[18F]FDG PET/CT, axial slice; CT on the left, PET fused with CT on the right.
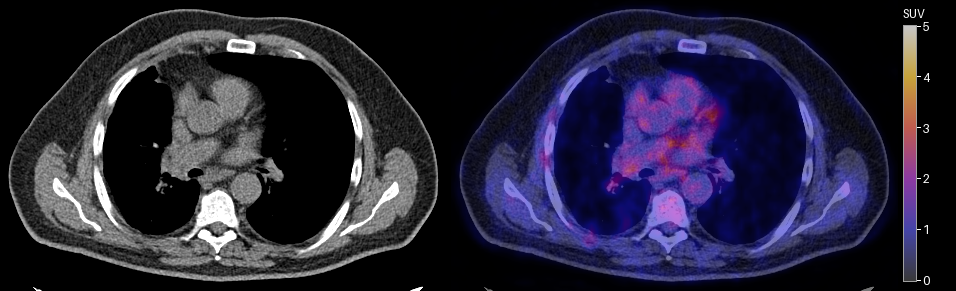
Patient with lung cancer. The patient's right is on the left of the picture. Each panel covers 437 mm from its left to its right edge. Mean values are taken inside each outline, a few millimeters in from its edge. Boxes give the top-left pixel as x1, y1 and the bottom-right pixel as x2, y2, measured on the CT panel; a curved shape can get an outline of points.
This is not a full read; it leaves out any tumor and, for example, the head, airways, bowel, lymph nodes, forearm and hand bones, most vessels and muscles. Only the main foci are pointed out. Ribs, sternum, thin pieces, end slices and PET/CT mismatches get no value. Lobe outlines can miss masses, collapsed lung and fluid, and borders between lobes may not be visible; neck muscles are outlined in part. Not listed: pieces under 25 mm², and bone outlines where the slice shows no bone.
Chest.
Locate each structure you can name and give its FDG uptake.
[{"structure": "left lower lobe", "location": "x1=247 y1=158 x2=352 y2=243", "uptake": "SUVmean about 0.5"}, {"structure": "right lower lobe", "location": "x1=104 y1=158 x2=199 y2=233 and x1=139 y1=174 x2=146 y2=179", "uptake": "SUVmean about 0.6"}, {"structure": "right middle lobe", "location": "x1=104 y1=80 x2=169 y2=163", "uptake": "SUVmean about 0.4"}, {"structure": "left upper lobe", "location": "x1=209 y1=54 x2=352 y2=168", "uptake": "SUVmean about 0.4"}, {"structure": "right upper lobe", "location": "x1=124 y1=146 x2=163 y2=185 and x1=133 y1=67 x2=159 y2=83"}, {"structure": "right atrium", "location": "x1=176 y1=89 x2=192 y2=113"}, {"structure": "aorta", "location": "x1=187 y1=101 x2=222 y2=133 and x1=230 y1=172 x2=262 y2=203", "uptake": "SUVmean about 1.4"}, {"structure": "main pulmonary artery", "location": "x1=213 y1=77 x2=249 y2=119", "uptake": "SUVmean about 1.5"}, {"structure": "pulmonary artery", "location": "x1=172 y1=140 x2=214 y2=173", "uptake": "SUVmean about 1.7"}, {"structure": "left deep back muscles", "location": "x1=223 y1=241 x2=260 y2=262", "uptake": "SUVmean about 0.8"}, {"structure": "right deep back muscles", "location": "x1=173 y1=240 x2=211 y2=257", "uptake": "SUVmean about 0.7"}, {"structure": "left scapula", "location": "outline 394,182 397,184 397,193 380,204 367,221 342,234 349,226 365,220 384,192"}, {"structure": "right scapula", "location": "outline 55,179 79,204 83,215 100,229 96,229 84,221 71,200 55,192 53,188"}, {"structure": "sternum", "location": "x1=227 y1=39 x2=254 y2=52"}, {"structure": "vertebra", "location": "x1=200 y1=190 x2=235 y2=225 and x1=198 y1=234 x2=235 y2=252", "uptake": "SUVmean about 1.7"}, {"structure": "right ribs", "location": "x1=109 y1=70 x2=135 y2=103 and x1=93 y1=126 x2=103 y2=154 and outline 95,172 97,172 105,187 112,219 120,228 110,219 99,199 and x1=182 y1=218 x2=201 y2=238"}, {"structure": "left ribs", "location": "x1=349 y1=101 x2=362 y2=140 and x1=350 y1=160 x2=360 y2=185 and outline 344,204 348,205 336,230 319,245 300,253 323,236"}]